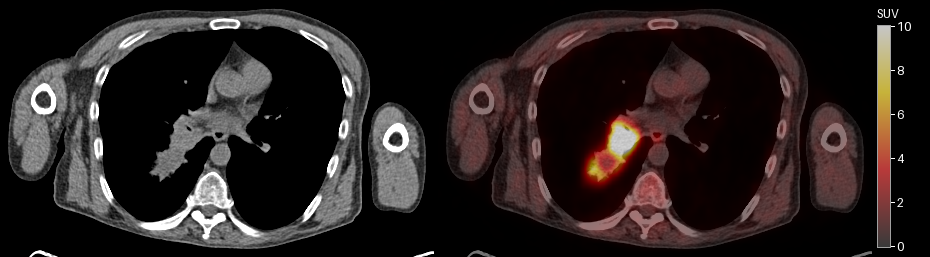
[18F]FDG PET/CT, transverse slice; left: CT; right: fused PET/CT.
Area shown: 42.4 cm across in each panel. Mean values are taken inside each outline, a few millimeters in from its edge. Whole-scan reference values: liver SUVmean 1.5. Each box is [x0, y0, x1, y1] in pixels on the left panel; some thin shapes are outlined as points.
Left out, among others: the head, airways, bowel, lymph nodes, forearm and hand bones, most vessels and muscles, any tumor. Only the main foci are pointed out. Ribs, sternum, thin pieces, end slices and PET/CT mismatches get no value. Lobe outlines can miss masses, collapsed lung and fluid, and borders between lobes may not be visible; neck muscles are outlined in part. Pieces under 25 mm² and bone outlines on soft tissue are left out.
Thoracic level.
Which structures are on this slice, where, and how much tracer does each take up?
[{"structure": "left lower lobe", "location": "[227, 129, 334, 228]", "uptake": "SUVmean 0.3, well below the liver"}, {"structure": "right lower lobe", "location": "[104, 132, 212, 220]", "uptake": "SUVmean 0.4, well below the liver"}, {"structure": "right middle lobe", "location": "[121, 106, 197, 132]", "uptake": "SUVmean 0.3, well below the liver"}, {"structure": "left upper lobe", "location": "[235, 27, 345, 143]", "uptake": "SUVmean 0.2, well below the liver"}, {"structure": "right upper lobe", "location": "[99, 29, 232, 140]", "uptake": "SUVmean 0.3, well below the liver"}, {"structure": "left atrium", "location": "[213, 112, 235, 128]"}, {"structure": "aorta", "location": "[216, 72, 241, 97] and [210, 143, 231, 165]", "uptake": "SUVmean 1.0, below the liver"}, {"structure": "main pulmonary artery", "location": "[242, 61, 271, 94]", "uptake": "SUVmean 0.9, below the liver"}, {"structure": "left deep back muscles", "location": "[213, 224, 244, 242]", "uptake": "SUVmean 1.0"}, {"structure": "right deep back muscles", "location": "[176, 221, 200, 237]", "uptake": "SUVmean 0.9"}, {"structure": "left humerus", "location": "[383, 123, 408, 151]", "uptake": "SUVmean 0.7"}, {"structure": "right humerus", "location": "[31, 83, 55, 114]", "uptake": "SUVmean 0.7"}, {"structure": "sternum", "location": "[210, 19, 239, 29]"}, {"structure": "vertebrae (parts of two levels)", "location": "[192, 172, 228, 208] and [193, 210, 201, 216] and [192, 213, 224, 232] and [216, 213, 223, 217]", "uptake": "SUVmean 2.0"}, {"structure": "right ribs", "location": "[119, 33, 144, 48] and [96, 67, 107, 85] and [92, 103, 98, 119] and [95, 138, 101, 159] and [101, 176, 112, 202] and outline 190,197 193,206 177,224 164,229 145,228 141,225 173,217 186,208"}, {"structure": "left ribs", "location": "[301, 30, 328, 49] and [342, 76, 351, 95] and [339, 120, 346, 139] and [327, 156, 337, 177] and [302, 197, 320, 222] and [226, 201, 258, 235]"}]
Increased uptake in the right lung field, in or next to the right lower lobe covers [146, 117, 204, 185] (peak above SUV 10, the top of the scale). A focus of increased uptake lies in the chest, near the midline, next to the aorta, at [216, 135, 221, 139]; peak SUV 2.9 in this picture.